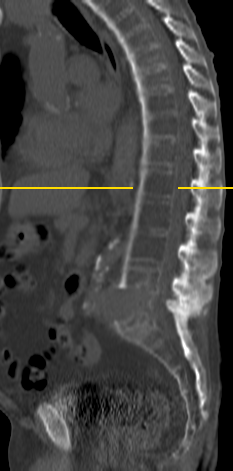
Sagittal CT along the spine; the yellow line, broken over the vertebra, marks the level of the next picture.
The line crosses the L1 vertebral body.
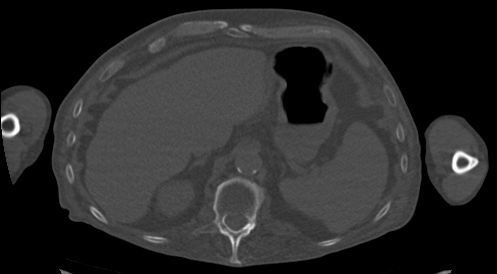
Axial CT, bone window.
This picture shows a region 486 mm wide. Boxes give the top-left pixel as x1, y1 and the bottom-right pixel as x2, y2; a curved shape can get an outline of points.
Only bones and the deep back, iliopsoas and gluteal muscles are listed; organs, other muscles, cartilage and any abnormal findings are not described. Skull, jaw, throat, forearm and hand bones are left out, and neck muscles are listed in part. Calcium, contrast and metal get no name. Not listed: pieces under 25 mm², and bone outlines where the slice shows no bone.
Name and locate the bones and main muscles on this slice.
Structures:
- L1 vertebra: outline 235,177 262,189 262,199 254,216 256,224 237,243 236,258 239,262 231,262 232,243 227,235 219,231 194,233 195,229 214,221 218,185
- Left 8th rib: x1=385 y1=86 x2=396 y2=105
- Left 9th rib: x1=397 y1=125 x2=404 y2=141
- Left 10th rib: x1=401 y1=155 x2=407 y2=171
- Left 11th rib: x1=374 y1=202 x2=390 y2=221
- Left 12th rib: x1=317 y1=239 x2=339 y2=245
- Right 7th rib: x1=100 y1=65 x2=111 y2=81
- Right 8th rib: x1=74 y1=100 x2=82 y2=116
- Right 9th rib: x1=67 y1=132 x2=74 y2=145
- Right 10th rib: x1=66 y1=165 x2=73 y2=182
- Right 11th rib: x1=91 y1=206 x2=106 y2=222
- Right 12th rib: x1=144 y1=236 x2=166 y2=242
- Sternum: x1=228 y1=28 x2=241 y2=35
- Left humerus: x1=451 y1=149 x2=478 y2=174
- Right humerus: x1=1 y1=112 x2=20 y2=138
- Left deep back muscles: x1=241 y1=236 x2=294 y2=262
- Right deep back muscles: x1=189 y1=237 x2=228 y2=259
- Right psoas: x1=201 y1=209 x2=207 y2=216